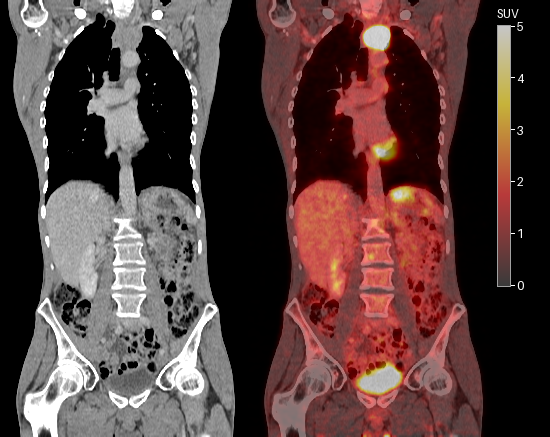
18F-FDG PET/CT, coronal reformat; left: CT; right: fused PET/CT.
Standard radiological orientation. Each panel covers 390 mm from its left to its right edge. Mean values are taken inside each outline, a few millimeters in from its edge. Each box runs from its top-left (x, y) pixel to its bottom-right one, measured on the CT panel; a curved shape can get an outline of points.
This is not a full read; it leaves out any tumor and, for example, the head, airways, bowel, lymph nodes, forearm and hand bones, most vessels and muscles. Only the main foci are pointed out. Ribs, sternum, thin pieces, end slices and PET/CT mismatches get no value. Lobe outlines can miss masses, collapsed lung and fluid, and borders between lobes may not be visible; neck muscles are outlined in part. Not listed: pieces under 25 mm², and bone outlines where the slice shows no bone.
The plane lies in the middle of the trunk.
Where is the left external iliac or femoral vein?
At (158, 354) to (164, 367).
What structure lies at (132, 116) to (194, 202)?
Lower lobe of the left lung, mean SUV 0.4.
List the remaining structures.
Stomach with its contents: (141, 188) to (185, 215); mean SUV 2.6; in or next to it: peak above the display maximum of SUV 5
Middle lobe of the right lung: (45, 109) to (100, 128); mean SUV 0.4
Right ribs: (74, 26) to (83, 37) and (59, 51) to (64, 59) and (49, 71) to (53, 80) and (43, 88) to (49, 97) and (40, 101) to (45, 112) and (40, 118) to (44, 128) and (43, 137) to (47, 147) and (45, 158) to (48, 170) and (43, 180) to (47, 192) and (41, 206) to (44, 217) and (45, 236) to (48, 247)
Left femur: (175, 368) to (203, 395) and (202, 435) to (209, 436); mean SUV 0.5
Right kidney: (79, 246) to (97, 297); mean SUV 2.4
IVC: (101, 189) to (112, 232) and (103, 139) to (116, 162)
Right atrium: (104, 135) to (112, 145)
Left gluteus minimus: (200, 326) to (218, 385); mean SUV 0.6
Right iliac vein: (110, 313) to (119, 327) and (94, 347) to (100, 361)
Right pubis: (108, 390) to (126, 408); mean SUV 1.3
Right iliopsoas muscle: outline (108, 255) (108, 265) (112, 274) (109, 287) (111, 298) (109, 318) (94, 352) (90, 357) (84, 357) (78, 352) (73, 341) (66, 335) (57, 317) (72, 328) (76, 334) (82, 338) (85, 337) (89, 311) (98, 292) (102, 266) and (60, 407) to (69, 417); mean SUV 0.8
Spleen: (186, 208) to (194, 222)
Pulmonary artery: (92, 79) to (137, 108); mean SUV 1.5
Left iliac bone and acetabulum: outline (207, 304) (213, 304) (216, 310) (200, 330) (194, 365) (192, 367) (179, 368) (178, 376) (172, 387) (162, 389) (155, 383) (160, 371) (182, 352); mean SUV 0.9
Right humerus: (21, 0) to (47, 29); mean SUV 0.4
Right iliac bone and acetabulum: outline (45, 298) (50, 304) (55, 320) (69, 338) (75, 350) (86, 358) (95, 369) (98, 375) (98, 383) (91, 389) (85, 389) (79, 373) (74, 368) (59, 367) (57, 363) (59, 356) (56, 334) (51, 324) (38, 312) (38, 306); mean SUV 0.9
Upper lobe of the right lung: (45, 23) to (112, 119); mean SUV 0.4
Right femur: (24, 366) to (82, 436); mean SUV 0.4
Left iliac artery: (140, 315) to (148, 323) and (159, 349) to (163, 353)
Liver: (46, 182) to (103, 284); mean SUV 2.0
Left gluteus medius: (209, 323) to (228, 383); mean SUV 0.6
Upper lobe of the left lung: (136, 26) to (191, 130); mean SUV 0.4
Left iliopsoas muscle: outline (148, 266) (150, 266) (157, 283) (166, 322) (174, 339) (180, 338) (195, 322) (200, 313) (198, 322) (175, 357) (166, 357) (146, 310) (148, 287) (146, 286) (145, 274) and (184, 399) to (197, 417); mean SUV 0.8
Bladder: (121, 388) to (140, 393)
Lower lobe of the right lung: (45, 118) to (119, 200); mean SUV 0.4
Right iliac artery: (115, 326) to (121, 333) and (101, 338) to (104, 342)
Right gluteus medius: (20, 319) to (44, 391); mean SUV 0.6
Left clavicle: (152, 9) to (161, 20)
Left iliac vein: (129, 319) to (141, 331)
Left adrenal: (142, 210) to (149, 226)
Left atrium: (105, 107) to (140, 143); mean SUV 1.4
Left ribs: (155, 30) to (165, 38) and (173, 51) to (178, 59) and (184, 69) to (190, 80) and (190, 86) to (195, 95) and (192, 99) to (196, 108) and (192, 114) to (195, 125) and (191, 131) to (194, 143) and (190, 156) to (194, 168) and (193, 180) to (197, 192) and (196, 206) to (199, 217) and (198, 240) to (200, 252)
Aorta: (118, 165) to (135, 217) and (121, 53) to (138, 67); mean SUV 1.5
Right gluteus minimus: outline (46, 324) (49, 324) (55, 336) (55, 353) (53, 354) (53, 361) (39, 385) (32, 387) (38, 376) (47, 348); mean SUV 0.5
Right clavicle: (75, 8) to (84, 18); mean SUV 0.3
Heart muscle: (139, 139) to (145, 145)
Pancreas: (146, 210) to (153, 220)
Left pubis: (129, 388) to (149, 408); mean SUV 1.3
Vertebrae (parts of six levels): (105, 0) to (109, 3) and (111, 0) to (133, 12) and (115, 11) to (124, 16) and (115, 219) to (140, 239) and (113, 242) to (144, 263) and (112, 268) to (145, 290) and (112, 294) to (145, 316); mean SUV 1.9
On PET there is increased uptake at (110, 366) to (151, 393), in or next to the bladder (peak above the display maximum of SUV 5).
There is a focus of increased uptake in the chest, left of the midline, next to the upper lobe of the left lung (peak above the display maximum of SUV 5), at (115, 24) to (141, 50).